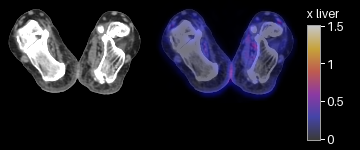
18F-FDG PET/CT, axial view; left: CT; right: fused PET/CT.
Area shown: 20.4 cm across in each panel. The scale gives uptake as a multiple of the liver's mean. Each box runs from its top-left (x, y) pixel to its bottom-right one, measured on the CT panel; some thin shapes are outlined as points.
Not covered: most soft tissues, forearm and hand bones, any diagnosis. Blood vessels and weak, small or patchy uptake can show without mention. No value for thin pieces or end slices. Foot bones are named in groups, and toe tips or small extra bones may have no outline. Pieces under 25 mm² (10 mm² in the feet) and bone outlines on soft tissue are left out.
Ankle or foot level.
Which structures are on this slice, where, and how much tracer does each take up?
Left tarsal bones (94, 22) to (128, 82): mean uptake 0.1 times the liver's. The right tarsal bones are at (17, 20) to (64, 80), mean uptake 0.1 times the liver's.